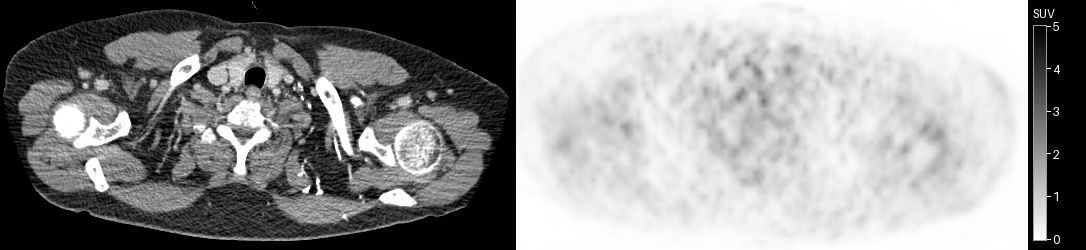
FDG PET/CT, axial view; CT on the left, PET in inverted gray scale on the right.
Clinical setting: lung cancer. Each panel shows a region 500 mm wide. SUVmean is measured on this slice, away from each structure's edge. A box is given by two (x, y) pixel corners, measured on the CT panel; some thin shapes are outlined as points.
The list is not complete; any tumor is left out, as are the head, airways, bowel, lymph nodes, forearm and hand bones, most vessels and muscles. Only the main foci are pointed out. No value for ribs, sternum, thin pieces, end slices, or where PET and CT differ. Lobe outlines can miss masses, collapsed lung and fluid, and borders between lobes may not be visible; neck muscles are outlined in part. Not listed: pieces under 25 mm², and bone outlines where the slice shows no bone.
The slice passes through the lower neck.
Left thyroid lobe (265, 60)-(282, 88): SUVmean 1.6. Right thyroid lobe (228, 58)-(251, 88): SUVmean 1.5. The left deep back muscles (part) are at (249, 145)-(280, 179), SUVmean 0.8. Right deep back muscles (part) (201, 142)-(233, 173): SUVmean 1.2. Left clavicle outline (320, 77) (324, 77) (336, 92) (352, 154) (342, 147) (330, 113) (317, 90) (316, 80): SUVmean 0.6. Right clavicle (169, 55)-(200, 89): SUVmean 0.7. Left humerus, (392, 122)-(441, 175), SUVmean 1.1. Right humerus, (52, 103)-(89, 141), SUVmean 0.9. The left scapula is at (358, 127)-(397, 166) and (380, 189)-(414, 205), SUVmean 0.9. Right scapula (71, 111)-(129, 149) and (86, 155)-(107, 190): SUVmean 0.9. Vertebrae (parts of two levels) (228, 102)-(263, 125) and (220, 125)-(231, 132) and outline (218, 128) (233, 134) (241, 145) (261, 129) (270, 131) (270, 135) (251, 146) (243, 160) (241, 173) (235, 172) (237, 148) (230, 139) (220, 135) and (203, 128)-(214, 141): SUVmean 1.4.